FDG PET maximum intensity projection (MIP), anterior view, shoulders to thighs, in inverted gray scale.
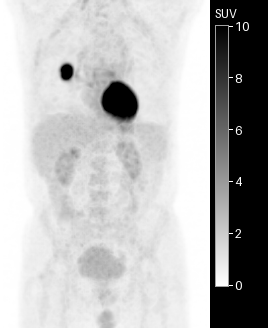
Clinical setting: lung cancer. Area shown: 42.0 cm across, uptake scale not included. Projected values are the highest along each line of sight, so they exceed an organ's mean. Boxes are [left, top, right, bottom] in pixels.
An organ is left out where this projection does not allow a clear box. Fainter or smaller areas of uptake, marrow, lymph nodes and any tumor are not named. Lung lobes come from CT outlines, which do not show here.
[{"structure": "heart", "location": "[78, 63, 139, 123]", "uptake": "peak above the display maximum of SUV 10"}, {"structure": "liver", "location": "[31, 111, 122, 181]", "uptake": "around SUV 2.0 as projected"}, {"structure": "spleen", "location": "[119, 119, 167, 165]", "uptake": "around SUV 1.7 as projected"}, {"structure": "left kidney", "location": "[112, 132, 144, 186]", "uptake": "SUV up to 3.7 here"}, {"structure": "right kidney", "location": "[49, 140, 83, 195]", "uptake": "SUV up to 4.5 here"}, {"structure": "bladder", "location": "[76, 245, 125, 282]", "uptake": "SUV up to 3.4 here"}]
There is a focus of increased uptake in the right lung field, in or next to the lower lobe of the right lung (peak above the display maximum of SUV 10), at [57, 61, 74, 81]. A focus of increased uptake lies in the chest, right of the midline, at [74, 69, 79, 79]; SUV up to 3.4 here.